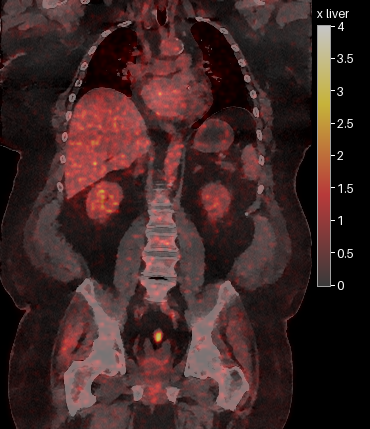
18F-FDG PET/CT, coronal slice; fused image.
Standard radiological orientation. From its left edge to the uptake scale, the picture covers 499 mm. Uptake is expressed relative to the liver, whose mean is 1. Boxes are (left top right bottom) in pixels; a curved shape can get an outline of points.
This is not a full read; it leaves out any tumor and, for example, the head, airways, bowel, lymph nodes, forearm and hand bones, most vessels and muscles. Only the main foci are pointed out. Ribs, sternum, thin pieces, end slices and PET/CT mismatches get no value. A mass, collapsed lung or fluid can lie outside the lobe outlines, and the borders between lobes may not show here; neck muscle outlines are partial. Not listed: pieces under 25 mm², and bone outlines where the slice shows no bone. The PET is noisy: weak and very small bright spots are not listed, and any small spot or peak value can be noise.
The plane lies in the middle of the trunk.
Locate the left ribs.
At (196 16 208 22) and (219 29 227 33) and (230 45 237 50) and (238 59 243 65) and (244 75 249 80) and (250 90 255 98) and (253 108 258 117) and (257 130 260 139) and (259 156 263 164) and (258 185 262 193).
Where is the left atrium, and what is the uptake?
At (143 78 190 115); mean uptake 0.9 times the liver's.
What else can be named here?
Right middle lobe: (86 64 129 84); mean uptake 0.3 times the liver's
Left gluteus minimus: (212 320 231 362); mean uptake 0.4 times the liver's
Right gluteus minimus: outline 85,305 92,310 93,317 97,323 97,333 89,347 75,357 75,351 80,347 87,332 87,321 83,312; mean uptake 0.4 times the liver's
Right iliopsoas: (94 220 143 322); mean uptake 0.2 times the liver's
Right adrenal gland: (132 159 141 177)
Left scapula: (253 0 263 4)
Liver: (65 86 150 197); mean uptake on this slice 1.0 times the whole liver's mean
Right lower lobe: (82 75 130 94); mean uptake 0.2 times the liver's
Left kidney: (201 181 230 217); mean uptake 0.9 times the liver's
Right scapula: (80 0 88 3)
Left lower lobe: outline 230,83 242,83 249,109 240,104 226,104 207,115 201,123 194,127 193,124 210,109 214,95; mean uptake 0.2 times the liver's
Left gluteus medius: (224 300 248 362); mean uptake 0.5 times the liver's
Pancreas: (221 161 234 170)
Spleen: (241 144 258 179); mean uptake 0.6 times the liver's
Right femur: (63 346 114 415); mean uptake 0.4 times the liver's
Pulmonary artery: (149 54 190 73); mean uptake 0.8 times the liver's
Right ilium and acetabulum: outline 85,278 88,278 92,283 94,298 118,328 118,337 120,338 123,362 125,363 123,373 118,370 113,373 114,365 118,362 116,358 102,349 93,348 93,341 98,337 99,333 96,316 88,301 76,290 77,286; mean uptake 0.4 times the liver's
Left iliac vein: (160 303 177 317)
Left inferior pubic (ischiopubic) ramus: (166 386 178 400); mean uptake 0.4 times the liver's
Right humerus: (42 0 67 7)
Right gluteus medius: (57 296 83 363); mean uptake 0.7 times the liver's
Myocardium: (188 83 206 115); mean uptake 0.5 times the liver's
Left ilium and acetabulum: outline 226,280 229,281 237,294 232,295 228,302 223,304 223,307 212,321 210,340 219,354 202,359 196,365 201,370 200,373 206,375 204,378 193,374 185,375 184,370 192,340 194,323 202,319 216,303 219,289; mean uptake 0.3 times the liver's
Vertebrae (parts of five levels): (151 188 169 203) and (147 209 174 227) and (144 233 177 250) and (142 256 177 275) and (140 279 174 299); mean uptake 0.6 times the liver's
Right thyroid lobe: (152 9 155 14)
Aorta: (165 134 181 179) and (160 38 181 54); mean uptake 0.9 times the liver's
Left upper lobe: (191 21 242 94); mean uptake 0.2 times the liver's
Left femur: (197 353 248 408); mean uptake 0.3 times the liver's
Right inferior pubic (ischiopubic) ramus: (131 385 141 399); mean uptake 0.3 times the liver's
Right kidney: (86 180 121 219); mean uptake 1.2 times the liver's
Right upper lobe: (89 26 135 65); mean uptake 0.3 times the liver's
Stomach: (194 118 233 152); mean uptake 0.4 times the liver's
Left adrenal gland: (194 164 200 172)
Left iliopsoas: (174 209 215 324); mean uptake 0.2 times the liver's
Right ribs: (117 20 130 27) and (101 31 109 35) and (88 46 95 54) and (80 63 86 69) and (75 80 81 85) and (69 94 74 102) and (65 111 70 120) and (62 133 67 140) and (60 156 64 163) and (57 183 62 190)
Increased uptake in or close to the right kidney lies at (99 190 103 192), (101 195 103 198) and (101 205 103 207); brightest of these: peak uptake 2.7 times the liver's mean.
There is also increased uptake at (155 333 160 340) (peak uptake 3.2 times the liver's mean).